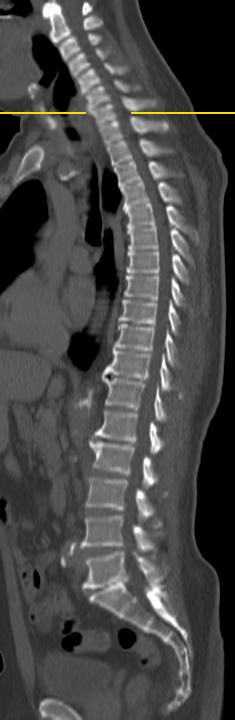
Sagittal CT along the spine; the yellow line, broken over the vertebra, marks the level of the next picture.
The slice is at C7.
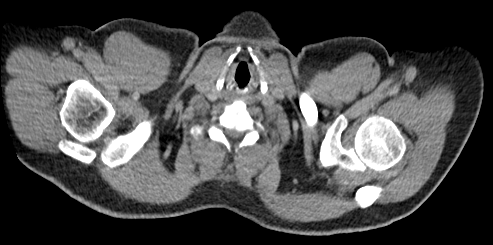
Transverse CT slice, soft-tissue window.
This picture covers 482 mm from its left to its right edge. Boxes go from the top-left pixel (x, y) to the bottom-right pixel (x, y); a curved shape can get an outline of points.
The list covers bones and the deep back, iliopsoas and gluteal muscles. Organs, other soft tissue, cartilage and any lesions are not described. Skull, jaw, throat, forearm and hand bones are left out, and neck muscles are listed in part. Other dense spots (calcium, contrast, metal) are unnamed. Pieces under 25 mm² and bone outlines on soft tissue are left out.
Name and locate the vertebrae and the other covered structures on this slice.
C7 vertebra at (220, 101) to (253, 129) and (240, 132) to (257, 146) and (209, 130) to (230, 148). Part of T1: (192, 126) to (202, 136) and (211, 127) to (220, 132). Left clavicle at (300, 94) to (317, 129). The right clavicle is at (102, 122) to (149, 166). The left humerus is at (354, 116) to (405, 171). The right humerus is at (60, 79) to (114, 142). Left scapula at (320, 116) to (367, 170) and (356, 186) to (383, 206). The right scapula is at (60, 140) to (95, 162). The left deep back muscles (part) are at (236, 147) to (263, 179). Right deep back muscles (part): (193, 140) to (222, 173).